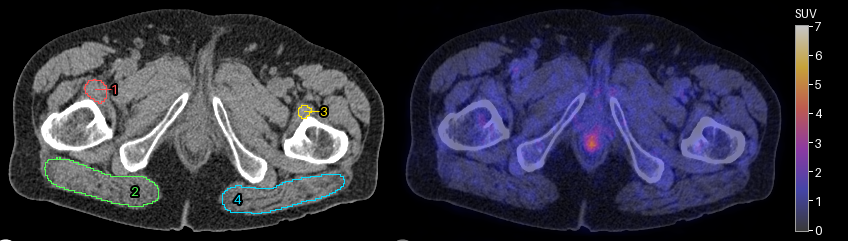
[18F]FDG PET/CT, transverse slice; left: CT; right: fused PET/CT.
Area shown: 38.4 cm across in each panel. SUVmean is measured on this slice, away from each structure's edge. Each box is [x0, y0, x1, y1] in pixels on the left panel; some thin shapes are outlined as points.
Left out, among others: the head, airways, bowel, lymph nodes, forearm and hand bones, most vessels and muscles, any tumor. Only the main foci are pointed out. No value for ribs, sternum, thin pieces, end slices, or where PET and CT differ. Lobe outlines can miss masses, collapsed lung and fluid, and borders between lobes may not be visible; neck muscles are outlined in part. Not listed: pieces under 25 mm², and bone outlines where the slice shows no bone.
Pelvis.
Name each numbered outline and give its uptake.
1: right iliopsoas, SUVmean 1.2
2: right gluteus maximus, SUVmean 0.7
3: left iliopsoas
4: left gluteus maximus, SUVmean 0.6
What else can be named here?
Left inferior pubic (ischiopubic) ramus and ischium: outline 211,94 220,99 230,129 241,146 266,162 260,181 253,183 239,172 235,156 216,118; SUVmean 1.1
Right inferior pubic (ischiopubic) ramus and ischium: outline 184,93 187,93 186,103 158,137 146,164 140,169 128,170 121,161 119,150 122,145 141,139 154,130 175,100; SUVmean 1.2
Left femur: [284, 117, 348, 163]; SUVmean 1.0
Right femur: [41, 99, 112, 150]; SUVmean 1.1